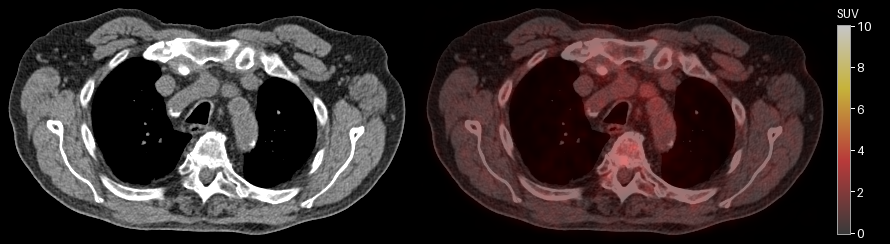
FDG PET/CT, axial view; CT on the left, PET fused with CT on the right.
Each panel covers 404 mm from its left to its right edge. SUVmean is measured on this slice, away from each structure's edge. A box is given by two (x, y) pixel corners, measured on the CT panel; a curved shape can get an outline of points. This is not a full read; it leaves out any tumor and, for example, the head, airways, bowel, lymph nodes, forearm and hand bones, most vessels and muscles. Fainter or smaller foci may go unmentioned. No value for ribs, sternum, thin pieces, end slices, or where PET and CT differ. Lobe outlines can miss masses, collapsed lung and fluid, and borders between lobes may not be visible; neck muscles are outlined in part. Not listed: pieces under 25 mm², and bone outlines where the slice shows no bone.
Thoracic level.
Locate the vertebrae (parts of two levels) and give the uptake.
At (192, 132)-(227, 166) and (182, 166)-(240, 200); SUVmean about 2.1.
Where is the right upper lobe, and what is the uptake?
At (93, 60)-(191, 183); SUVmean about 0.6.
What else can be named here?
Left clavicle: (234, 47)-(255, 69); SUVmean about 1.6
Left upper lobe: (244, 78)-(315, 173); SUVmean about 0.6
Sternum: (176, 38)-(241, 64)
Aorta: (233, 112)-(255, 148); SUVmean about 1.6
Right clavicle: (178, 63)-(189, 73)
Left scapula: outline (361, 126) (363, 132) (357, 139) (353, 155) (345, 168) (310, 206) (303, 205) (303, 202) (326, 187) (345, 163) (351, 151) (350, 130)
Right deep back muscles: (164, 191)-(200, 216); SUVmean about 0.7
Left deep back muscles: (208, 195)-(240, 217); SUVmean about 0.9
Left lower lobe: (245, 167)-(291, 186)
Left ribs: (263, 57)-(297, 82) and (315, 98)-(326, 123) and (310, 150)-(321, 173) and outline (229, 164) (238, 176) (253, 186) (267, 191) (297, 191) (289, 199) (274, 203) (258, 199) (251, 193) (242, 195) (237, 185) (225, 175)
Right scapula: outline (49, 120) (56, 120) (62, 124) (62, 149) (66, 159) (71, 168) (92, 185) (101, 198) (100, 201) (95, 199) (92, 189) (74, 175) (65, 163) (60, 151) (59, 137) (47, 126)
Right ribs: (110, 50)-(127, 66) and (81, 81)-(92, 106) and (82, 124)-(95, 159) and (179, 157)-(191, 172) and (102, 177)-(161, 199)